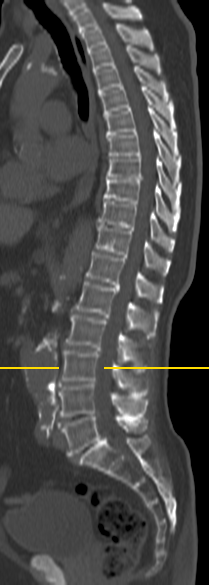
Sagittal CT along the spine; the yellow line, broken over the vertebra, marks the level of the next picture.
The line crosses the L3 vertebral body.
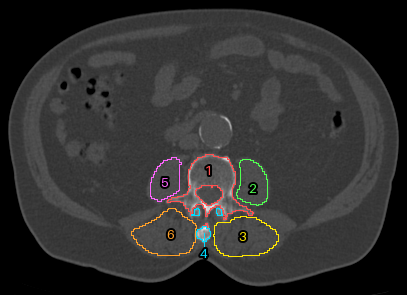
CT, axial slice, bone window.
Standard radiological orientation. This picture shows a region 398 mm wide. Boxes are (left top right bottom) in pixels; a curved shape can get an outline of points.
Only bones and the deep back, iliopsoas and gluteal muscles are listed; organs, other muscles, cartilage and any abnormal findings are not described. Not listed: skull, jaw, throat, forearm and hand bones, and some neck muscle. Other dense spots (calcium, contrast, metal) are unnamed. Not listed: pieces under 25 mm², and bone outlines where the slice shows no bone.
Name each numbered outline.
1: L3 vertebra
2: left psoas
3: left deep back muscles
4: L2 vertebra
5: right psoas
6: right deep back muscles